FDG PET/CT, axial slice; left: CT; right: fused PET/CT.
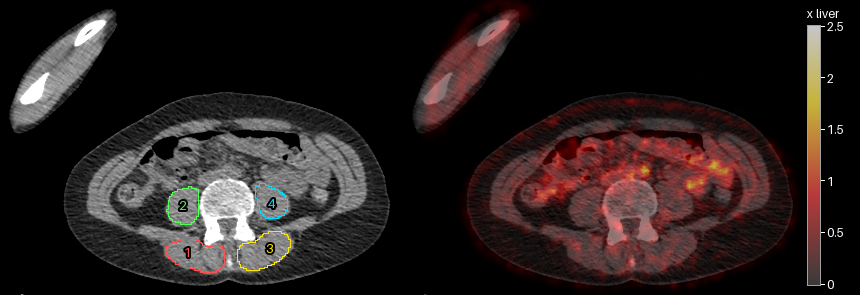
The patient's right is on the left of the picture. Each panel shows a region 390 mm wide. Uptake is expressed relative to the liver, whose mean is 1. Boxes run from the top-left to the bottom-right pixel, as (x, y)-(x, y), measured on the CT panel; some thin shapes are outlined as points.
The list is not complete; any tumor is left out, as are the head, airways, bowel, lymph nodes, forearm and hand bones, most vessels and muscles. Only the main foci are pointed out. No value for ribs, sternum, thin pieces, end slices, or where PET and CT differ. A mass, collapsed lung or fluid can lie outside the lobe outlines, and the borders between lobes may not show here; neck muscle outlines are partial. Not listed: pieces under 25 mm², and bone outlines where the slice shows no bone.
Abdominal level.
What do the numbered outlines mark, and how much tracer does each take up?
1: right deep back muscles, mean uptake 0.2 times the liver's
2: right psoas, mean uptake 0.3 times the liver's
3: left deep back muscles, mean uptake 0.3 times the liver's
4: left psoas, mean uptake 0.3 times the liver's
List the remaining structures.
Left common iliac artery: (234, 169)-(241, 176)
Right common iliac artery: (222, 165)-(231, 171)
Vertebrae (parts of two levels): (200, 179)-(254, 244) and (211, 233)-(222, 241) and (234, 233)-(247, 239); mean uptake 0.3 times the liver's